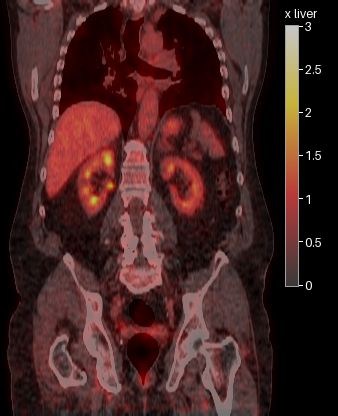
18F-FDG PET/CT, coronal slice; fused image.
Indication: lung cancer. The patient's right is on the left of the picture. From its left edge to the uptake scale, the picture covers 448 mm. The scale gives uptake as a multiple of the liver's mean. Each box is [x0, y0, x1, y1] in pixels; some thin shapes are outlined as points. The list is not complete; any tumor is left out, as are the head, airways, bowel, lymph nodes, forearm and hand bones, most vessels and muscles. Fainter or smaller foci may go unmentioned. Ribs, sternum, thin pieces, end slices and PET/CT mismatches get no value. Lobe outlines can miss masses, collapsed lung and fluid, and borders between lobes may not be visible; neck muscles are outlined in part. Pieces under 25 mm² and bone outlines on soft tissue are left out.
The plane lies in the middle of the trunk.
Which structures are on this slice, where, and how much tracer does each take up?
The left adrenal is at [158, 144, 171, 152]. Left kidney [160, 156, 202, 215]: about 1.1 x liver. Right kidney, [78, 150, 113, 215], about 1.3 x liver. Liver, [45, 100, 121, 196], here 1.1 times the whole liver's mean. The lower lobe of the left lung is at [159, 75, 224, 115], about 0.3 x liver. Lower lobe of the right lung, [59, 78, 136, 137], about 0.3 x liver. The upper lobe of the left lung is at [158, 9, 220, 87], about 0.2 x liver. Upper lobe of the right lung [63, 6, 121, 80]: about 0.3 x liver. Pancreas: [190, 153, 201, 159]. Spleen, [190, 109, 224, 159], about 0.6 x liver. Stomach with its contents at [160, 116, 181, 137]. Aorta, [137, 88, 157, 140] and [142, 31, 162, 52], about 0.8 x liver. Portal or splenic vein: [188, 144, 194, 149]. The pulmonary artery is at [155, 53, 173, 68], about 0.7 x liver. Right gluteus maximus at [37, 319, 46, 346]. Left gluteus medius, [212, 263, 247, 334], about 0.2 x liver. Right gluteus medius, [39, 263, 75, 340], about 0.3 x liver. Left gluteus minimus at [202, 294, 218, 334]. The right gluteus minimus is at [79, 300, 85, 327]. Left psoas muscle, [152, 191, 175, 246], about 0.2 x liver. Left iliacus muscle [185, 272, 209, 293]: about 0.2 x liver. Right psoas muscle, [102, 191, 120, 237], about 0.2 x liver. The right iliacus muscle is at [78, 269, 98, 290], about 0.3 x liver. Left iliac bone, acetabulum and ischium, outline 218,250 224,253 227,262 224,263 201,300 201,315 208,337 205,340 195,341 193,346 197,352 195,356 192,356 185,363 183,374 179,378 175,390 166,390 166,382 174,362 177,338 185,321 183,297 185,294 195,294 196,291 199,291 200,288 207,284 213,274 215,256, about 0.3 x liver. The right iliac bone, acetabulum and ischium are at outline 65,253 69,253 71,256 74,271 82,287 86,291 91,291 92,294 98,294 100,297 100,321 110,344 114,371 120,385 118,393 106,390 98,381 96,357 91,356 89,350 86,349 83,337 86,324 86,300 78,285 75,284 72,272 65,265 63,259, about 0.4 x liver. The sacrum is at [120, 266, 160, 293], about 0.6 x liver. Left femur, [191, 338, 239, 415], about 0.3 x liver. Right femur [49, 335, 85, 387]: about 0.3 x liver. The right humerus is at [33, 0, 53, 5]. The left scapula is at [243, 69, 247, 93]. Right scapula: [32, 69, 37, 99] and [44, 6, 51, 8]. Vertebrae (parts of 8 levels), [130, 0, 144, 8] and [128, 141, 141, 146] and [123, 147, 148, 165] and [119, 169, 149, 190] and [122, 191, 148, 205] and [119, 213, 129, 224] and [144, 213, 154, 227] and [120, 225, 137, 249] and [141, 225, 162, 246] and [106, 238, 109, 243] and [144, 241, 162, 262] and [117, 244, 135, 265], about 0.6 x liver. Right ribs at [95, 3, 105, 12] and [76, 19, 84, 24] and [67, 31, 73, 40] and [60, 47, 66, 55] and [57, 63, 63, 68] and [54, 75, 60, 87] and [54, 91, 60, 99] and [53, 106, 58, 118] and [48, 131, 53, 143] and [40, 169, 44, 180] and [40, 206, 44, 215]. Left ribs: [174, 3, 184, 15] and [195, 19, 204, 24] and [206, 28, 212, 37] and [213, 41, 220, 46] and [218, 53, 224, 62] and [221, 66, 226, 77] and [222, 88, 228, 99] and [226, 109, 231, 121] and [233, 138, 237, 152] and [237, 172, 242, 184] and [236, 206, 241, 215].
On PET there is increased uptake at [92, 197, 96, 202], [106, 156, 109, 162] and [108, 185, 112, 187], in or next to the right kidney (brightest of these: up to 2.5 x liver).